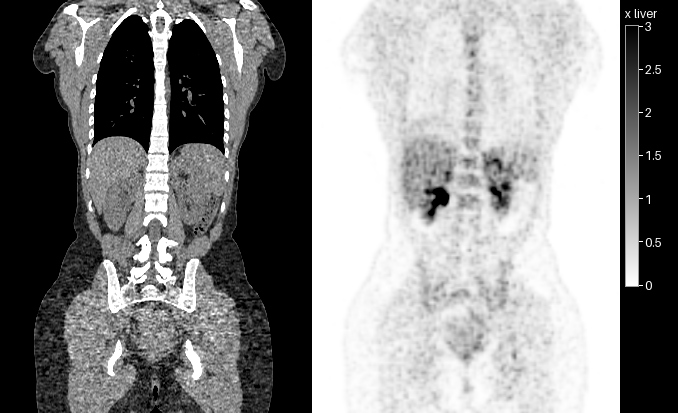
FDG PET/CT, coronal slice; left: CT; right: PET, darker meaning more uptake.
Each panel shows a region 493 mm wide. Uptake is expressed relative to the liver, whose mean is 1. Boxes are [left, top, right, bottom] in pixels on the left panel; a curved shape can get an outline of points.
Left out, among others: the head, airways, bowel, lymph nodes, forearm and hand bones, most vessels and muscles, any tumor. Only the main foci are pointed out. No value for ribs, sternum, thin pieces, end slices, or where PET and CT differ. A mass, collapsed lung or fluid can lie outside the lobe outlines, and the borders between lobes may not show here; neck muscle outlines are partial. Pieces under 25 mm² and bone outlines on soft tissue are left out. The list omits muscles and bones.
The plane lies in the back part of the trunk.
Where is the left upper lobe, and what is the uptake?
At [168, 21, 220, 77]; mean uptake 0.2 times the liver's.
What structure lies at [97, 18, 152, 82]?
Right upper lobe, mean uptake 0.3 times the liver's.
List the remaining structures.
Right kidney: [103, 174, 140, 230]
Left lower lobe: [169, 63, 223, 153]; mean uptake 0.3 times the liver's
Right lower lobe: [93, 63, 153, 153]; mean uptake 0.4 times the liver's
Liver: [88, 138, 143, 214]; mean uptake on this slice 1.2 times the whole liver's mean
Aorta: [165, 78, 169, 100]
Left kidney: [172, 158, 204, 225]
Spleen: [181, 145, 224, 197]; mean uptake 0.7 times the liver's
On PET there is increased uptake at [174, 158, 188, 170], [177, 186, 195, 205] and [189, 182, 197, 191], in or next to the left kidney (brightest of these: peak above 3 times the liver's mean, the top of the scale). On PET there is increased uptake at [112, 186, 136, 217] and [133, 171, 137, 181], in or next to the right kidney (brightest of these: peak above 3 times the liver's mean, the top of the scale).